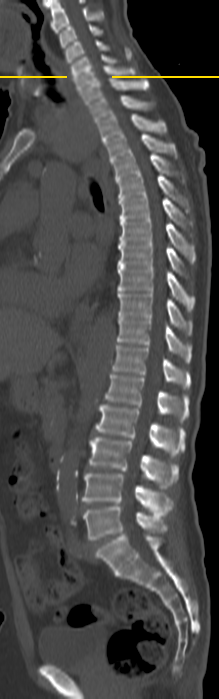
The yellow line on this side view shows where the following axial slice lies.
The line runs through the body of C6.
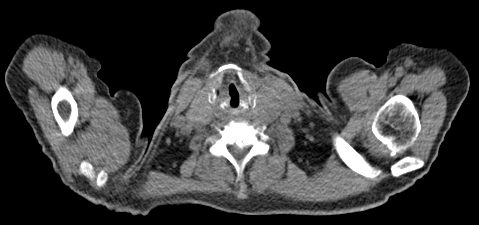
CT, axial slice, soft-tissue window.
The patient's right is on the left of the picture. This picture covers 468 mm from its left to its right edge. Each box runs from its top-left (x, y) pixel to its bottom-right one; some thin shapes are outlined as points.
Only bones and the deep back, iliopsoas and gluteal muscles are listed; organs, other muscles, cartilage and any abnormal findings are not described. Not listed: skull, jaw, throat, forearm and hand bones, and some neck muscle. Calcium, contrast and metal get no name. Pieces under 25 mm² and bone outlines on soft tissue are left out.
| Structure | Location |
|---|---|
| C6 vertebra | outline (231, 125) (251, 126) (255, 131) (263, 126) (262, 133) (268, 137) (261, 139) (257, 131) (254, 144) (225, 143) (228, 153) (238, 163) (251, 149) (260, 151) (243, 165) (240, 176) (227, 157) (212, 153) (214, 145) (208, 140) (220, 140) (223, 135) (218, 129) (223, 131) |
| part of C7 | (252, 143) to (268, 151) |
| left clavicle | outline (335, 137) (342, 139) (379, 172) (367, 176) (350, 167) (339, 154) |
| right clavicle | (97, 172) to (106, 185) |
| left humerus | (372, 94) to (420, 152) |
| right humerus | (52, 86) to (77, 136) |
| left scapula | (391, 152) to (421, 176) |
| right scapula | (79, 163) to (93, 177) |
| left deep back muscles (part) | (249, 158) to (277, 188) |
| right deep back muscles (part) | (200, 160) to (231, 185) |